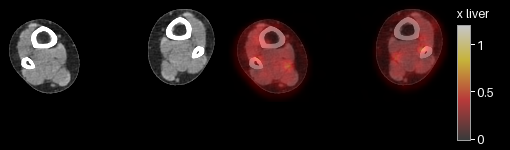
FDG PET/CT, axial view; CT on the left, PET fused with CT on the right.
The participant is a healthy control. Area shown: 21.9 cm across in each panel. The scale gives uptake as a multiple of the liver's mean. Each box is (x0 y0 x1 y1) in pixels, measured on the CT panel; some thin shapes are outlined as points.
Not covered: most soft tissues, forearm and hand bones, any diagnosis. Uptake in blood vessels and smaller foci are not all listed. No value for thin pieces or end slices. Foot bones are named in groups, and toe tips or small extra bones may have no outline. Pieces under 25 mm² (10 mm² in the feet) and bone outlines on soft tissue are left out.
The slice passes through the lower legs.
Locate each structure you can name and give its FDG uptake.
| Structure | Location | Uptake |
|---|---|---|
| left fibula | (192 46 203 58) | - |
| right fibula | (21 57 34 69) | - |
| left tibia | (166 17 191 40) | mean uptake 0.1 times the liver's |
| right tibia | (31 26 56 48) | mean uptake 0.2 times the liver's |